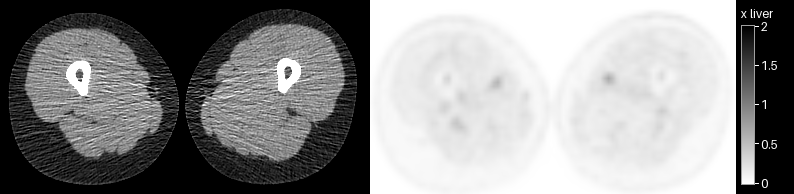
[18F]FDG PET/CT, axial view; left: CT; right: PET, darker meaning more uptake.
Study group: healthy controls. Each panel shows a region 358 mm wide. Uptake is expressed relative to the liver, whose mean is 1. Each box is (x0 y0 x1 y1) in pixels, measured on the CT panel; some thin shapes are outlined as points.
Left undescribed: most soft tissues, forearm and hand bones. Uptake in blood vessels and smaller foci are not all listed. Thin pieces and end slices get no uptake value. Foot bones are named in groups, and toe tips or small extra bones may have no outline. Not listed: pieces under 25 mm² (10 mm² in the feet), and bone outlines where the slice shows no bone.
Thigh level.
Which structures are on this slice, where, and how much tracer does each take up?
Outlined structures:
Left femur: (276 57 300 93); mean uptake 0.1 times the liver's
Right femur: (66 60 90 95); mean uptake 0.2 times the liver's